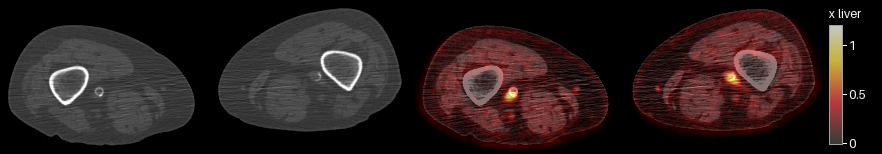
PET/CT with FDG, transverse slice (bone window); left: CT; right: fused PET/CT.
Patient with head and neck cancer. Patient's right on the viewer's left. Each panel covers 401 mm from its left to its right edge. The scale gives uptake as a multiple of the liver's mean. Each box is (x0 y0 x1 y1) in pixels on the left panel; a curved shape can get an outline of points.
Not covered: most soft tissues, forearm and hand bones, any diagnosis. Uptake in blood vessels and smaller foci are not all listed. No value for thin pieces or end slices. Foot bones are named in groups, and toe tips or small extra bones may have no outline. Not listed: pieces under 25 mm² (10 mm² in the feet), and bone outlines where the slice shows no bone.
Thigh level.
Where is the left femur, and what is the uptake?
At (320 50 362 90); mean uptake 0.1 times the liver's.
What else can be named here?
Right femur: (48 65 89 105); mean uptake 0.1 times the liver's